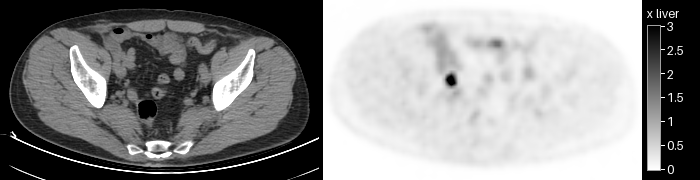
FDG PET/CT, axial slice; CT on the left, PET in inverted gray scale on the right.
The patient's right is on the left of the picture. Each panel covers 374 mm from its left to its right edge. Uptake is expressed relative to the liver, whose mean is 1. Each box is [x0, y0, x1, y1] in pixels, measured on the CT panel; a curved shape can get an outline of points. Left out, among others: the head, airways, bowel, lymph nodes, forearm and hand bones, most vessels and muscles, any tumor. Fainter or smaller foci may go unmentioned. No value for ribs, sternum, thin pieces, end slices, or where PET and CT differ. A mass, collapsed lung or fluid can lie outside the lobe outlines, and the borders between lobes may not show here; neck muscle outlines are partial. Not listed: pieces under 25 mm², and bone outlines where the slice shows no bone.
Pelvic level.
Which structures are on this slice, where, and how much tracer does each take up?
| Structure | Location | Uptake |
|---|---|---|
| urinary bladder | [165, 39, 180, 48] | - |
| left external iliac artery | [199, 65, 206, 70] | - |
| right external iliac artery | [113, 55, 119, 67] | - |
| left external iliac vein | [199, 70, 209, 83] | - |
| right external iliac vein | [115, 66, 125, 78] | - |
| left gluteus maximus | [192, 113, 280, 154] | mean uptake 0.2 times the liver's |
| right gluteus maximus | outline 37,102 58,106 92,122 117,138 123,144 126,154 119,156 95,143 54,128 39,115 | mean uptake 0.3 times the liver's |
| left gluteus medius | [226, 57, 291, 118] | mean uptake 0.3 times the liver's |
| right gluteus medius | [26, 50, 71, 105] and [78, 107, 87, 113] | mean uptake 0.3 times the liver's |
| left gluteus minimus | outline 266,54 271,59 265,82 247,99 238,102 238,96 256,75 259,58 | mean uptake 0.2 times the liver's |
| right gluteus minimus | outline 56,46 64,51 69,75 84,100 68,91 57,78 52,61 52,50 | mean uptake 0.3 times the liver's |
| left iliopsoas | [210, 38, 263, 78] | mean uptake 0.2 times the liver's |
| right iliopsoas | [63, 33, 110, 75] | mean uptake 0.3 times the liver's |
| left ilium | [213, 50, 255, 110] | mean uptake 0.4 times the liver's |
| right ilium | [70, 46, 105, 107] | mean uptake 0.5 times the liver's |
| sacrum | [128, 141, 191, 157] | mean uptake 0.3 times the liver's |
Further areas of uptake in the abdomen or pelvis: [123, 74, 132, 85]; peak above 3 times the liver's mean, the top of the scale.